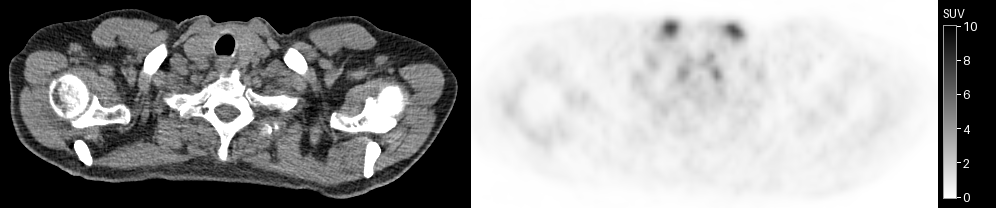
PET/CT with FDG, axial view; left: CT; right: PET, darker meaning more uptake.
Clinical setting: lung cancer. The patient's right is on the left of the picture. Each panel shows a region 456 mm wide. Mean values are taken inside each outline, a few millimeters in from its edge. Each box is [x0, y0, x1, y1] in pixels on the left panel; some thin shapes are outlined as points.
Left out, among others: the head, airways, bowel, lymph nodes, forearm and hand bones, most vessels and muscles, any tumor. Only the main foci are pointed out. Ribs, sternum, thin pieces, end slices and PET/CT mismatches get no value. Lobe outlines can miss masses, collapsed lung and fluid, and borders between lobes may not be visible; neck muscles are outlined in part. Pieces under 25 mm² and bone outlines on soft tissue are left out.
Lower neck and top of the chest.
Outlined structures:
- Left thyroid lobe: [236, 33, 251, 65]
- Right thyroid lobe: [206, 33, 219, 54]
- Left deep back muscles: [233, 128, 268, 158]; SUVmean about 0.8
- Right deep back muscles: [184, 122, 218, 150]; SUVmean about 0.9
- Left clavicle: [284, 48, 307, 75]; SUVmean about 0.8
- Right clavicle: [144, 45, 166, 77]; SUVmean about 0.8
- Left humerus: [376, 85, 404, 117]; SUVmean about 0.3
- Right humerus: [49, 74, 90, 120]; SUVmean about 0.4
- Left scapula: outline 369,97 375,97 383,112 395,118 395,123 390,129 370,136 377,144 379,154 371,175 365,176 364,135 331,127 330,120 334,112 348,116 359,114; SUVmean about 0.8
- Right scapula: [70, 94, 129, 127] and [74, 140, 91, 164]; SUVmean about 0.8
- Vertebrae (parts of three levels): [209, 75, 243, 98] and outline 212,94 221,99 243,97 254,114 252,120 232,134 225,158 219,157 221,136 208,118 181,115 184,108 206,104 and [261, 124, 271, 133]; SUVmean about 1.5
- Right rib: [167, 91, 206, 109]
- Left rib: [247, 90, 295, 110]
A focus of increased uptake lies in the lower neck, right of the midline, next to the right thyroid lobe, at [188, 20, 208, 39]; peak SUV 7.2 in this picture. A focus of increased uptake lies in the lower neck, left of the midline, at [250, 23, 273, 41]; peak SUV 7.1 in this picture. There is a focus of increased uptake in the lower neck, near the midline, next to the left thyroid lobe (peak SUV 5.0 in this picture), at [231, 53, 250, 81]. A focus of increased uptake lies in the lower neck, near the midline, next to the spine, at [207, 66, 218, 81]; peak SUV 4.0 in this picture.